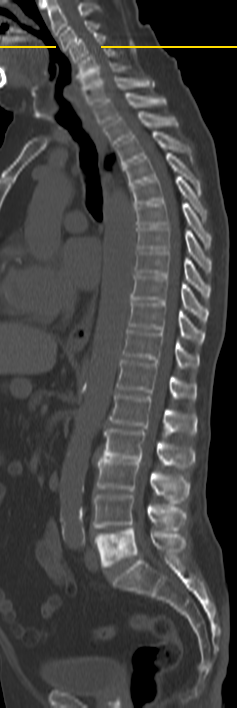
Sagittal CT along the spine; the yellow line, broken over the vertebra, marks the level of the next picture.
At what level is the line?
Level: C4.
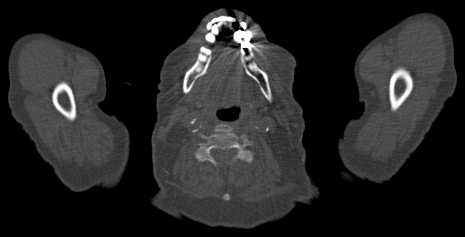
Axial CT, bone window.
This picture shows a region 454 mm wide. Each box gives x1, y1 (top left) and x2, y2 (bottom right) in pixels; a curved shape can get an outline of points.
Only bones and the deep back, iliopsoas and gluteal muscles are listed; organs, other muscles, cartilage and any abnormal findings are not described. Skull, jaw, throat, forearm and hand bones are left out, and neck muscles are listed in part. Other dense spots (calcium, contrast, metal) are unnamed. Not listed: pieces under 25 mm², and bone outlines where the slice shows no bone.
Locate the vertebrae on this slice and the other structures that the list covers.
On this slice:
- Part of C3: x1=215 y1=124 x2=231 y2=131
- C4 vertebra: x1=195 y1=133 x2=253 y2=164
- Part of C5: x1=245 y1=150 x2=251 y2=157
- Left humerus: x1=389 y1=66 x2=412 y2=113
- Right humerus: x1=52 y1=81 x2=76 y2=121
- Left deep back muscles (part): x1=237 y1=170 x2=250 y2=184